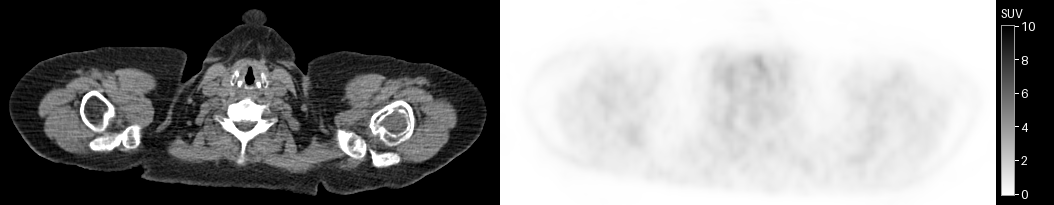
[18F]FDG PET/CT, axial view; CT on the left, PET in inverted gray scale on the right.
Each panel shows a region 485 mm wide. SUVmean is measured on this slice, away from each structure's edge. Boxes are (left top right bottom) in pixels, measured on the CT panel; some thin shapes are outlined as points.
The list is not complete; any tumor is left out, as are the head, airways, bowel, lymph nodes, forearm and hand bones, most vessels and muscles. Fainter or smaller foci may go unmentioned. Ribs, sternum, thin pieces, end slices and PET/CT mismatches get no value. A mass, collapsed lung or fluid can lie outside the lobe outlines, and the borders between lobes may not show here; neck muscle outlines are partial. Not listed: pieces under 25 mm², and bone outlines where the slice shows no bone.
Level of the lower cervical spine.
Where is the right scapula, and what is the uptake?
At (91 133 121 151); SUVmean 1.0.
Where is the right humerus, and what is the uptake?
At (80 91 115 134); SUVmean 1.1.
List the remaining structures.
Cervical vertebrae (parts of two levels): (229 100 268 117) and (227 109 242 119) and outline 260,111 260,120 277,120 250,137 243,150 240,138 215,119 216,115 220,115 231,121 238,131 249,132 260,121 246,118
Left deep back muscles (part): (250 135 277 159); SUVmean 1.2
Right deep back muscles (part): (207 131 235 156); SUVmean 1.2
Right clavicle: (122 125 142 147); SUVmean 1.7
Left humerus: (370 101 413 147); SUVmean 1.0
Left scapula: (372 152 397 167)
Left clavicle: (336 130 365 156); SUVmean 0.8